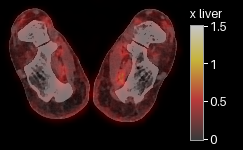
[18F]FDG PET/CT, transverse slice; fused image.
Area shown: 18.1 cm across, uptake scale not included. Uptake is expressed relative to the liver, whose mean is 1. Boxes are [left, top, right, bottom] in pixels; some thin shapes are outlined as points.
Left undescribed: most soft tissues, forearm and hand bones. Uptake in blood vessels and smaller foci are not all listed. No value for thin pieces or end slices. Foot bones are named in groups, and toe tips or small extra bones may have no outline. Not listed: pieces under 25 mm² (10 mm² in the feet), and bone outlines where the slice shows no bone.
Ankle or foot level.
Left tarsal bones, [113, 20, 166, 104], mean uptake 0.1 times the liver's. Right tarsal bones [17, 20, 72, 102]: mean uptake 0.1 times the liver's.